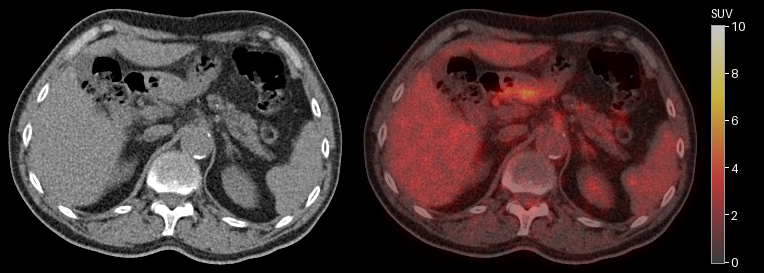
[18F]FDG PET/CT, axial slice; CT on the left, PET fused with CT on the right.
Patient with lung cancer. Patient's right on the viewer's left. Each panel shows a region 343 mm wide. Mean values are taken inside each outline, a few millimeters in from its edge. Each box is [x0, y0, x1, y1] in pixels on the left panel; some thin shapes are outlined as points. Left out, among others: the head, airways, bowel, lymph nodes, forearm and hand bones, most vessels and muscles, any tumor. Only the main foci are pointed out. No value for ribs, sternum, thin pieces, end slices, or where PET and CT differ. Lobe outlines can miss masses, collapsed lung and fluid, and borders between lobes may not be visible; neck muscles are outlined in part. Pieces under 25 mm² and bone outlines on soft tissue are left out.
The slice passes through the abdomen.
Outlined structures:
- Left adrenal gland: [222, 133, 237, 155]
- Right adrenal gland: [136, 134, 155, 141]
- Gallbladder: [72, 53, 92, 78]; SUVmean 1.7, below the liver
- Left kidney: [222, 167, 255, 207]; SUVmean 2.1, below the liver
- Right kidney: [115, 160, 135, 181]
- Liver: [30, 67, 126, 206] and [85, 37, 194, 66]; SUVmean 2.6
- Pancreas: outline 227,102 251,116 257,127 258,142 269,156 259,155 244,146 239,139 241,134 234,127 227,126 222,113 and [213, 96, 221, 106]; SUVmean 1.8, below the liver
- Spleen: [266, 122, 320, 215]; SUVmean 2.1, below the liver
- Stomach: [142, 53, 220, 99]; SUVmean 2.2; in or next to it: peak SUV 5.4 in this picture
- Aorta: [181, 127, 214, 156]; SUVmean 1.9, below the liver
- Inferior vena cava: [144, 125, 171, 136]
- Portal and splenic vein: [141, 107, 160, 118] and [227, 127, 240, 138]
- Left deep back muscles: [178, 216, 257, 250]; SUVmean 0.9
- Right deep back muscles: [89, 213, 161, 241]; SUVmean 1.0
- Vertebrae (parts of two levels): [149, 174, 188, 193] and [186, 203, 195, 218] and [155, 205, 188, 235]; SUVmean 1.9
- Right ribs: [38, 83, 48, 99] and [24, 123, 31, 144] and [30, 173, 41, 192] and [59, 205, 74, 216] and [115, 207, 129, 212]
- Left ribs: [312, 99, 318, 115] and [323, 139, 328, 156] and [307, 187, 318, 206] and [276, 216, 291, 226] and [224, 217, 246, 226]